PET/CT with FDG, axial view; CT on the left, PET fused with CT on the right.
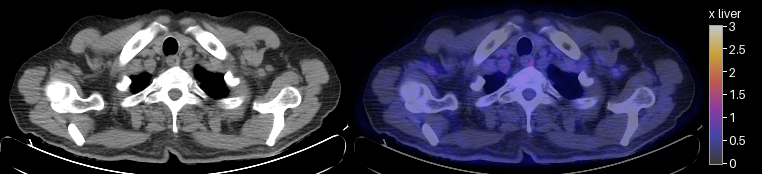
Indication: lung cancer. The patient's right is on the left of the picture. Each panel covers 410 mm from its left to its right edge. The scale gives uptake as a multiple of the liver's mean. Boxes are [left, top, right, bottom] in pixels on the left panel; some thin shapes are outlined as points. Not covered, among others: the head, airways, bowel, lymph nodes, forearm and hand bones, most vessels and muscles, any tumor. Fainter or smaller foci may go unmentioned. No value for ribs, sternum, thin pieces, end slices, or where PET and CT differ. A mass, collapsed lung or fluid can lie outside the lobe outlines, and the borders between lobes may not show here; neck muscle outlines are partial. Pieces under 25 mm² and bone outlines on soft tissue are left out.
Lower neck and top of the chest.
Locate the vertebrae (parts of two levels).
At [160, 67, 190, 83] and outline 164,84 185,85 188,92 200,101 199,104 187,102 180,107 175,115 176,131 173,128 172,111 165,102 146,102 148,96 158,92.
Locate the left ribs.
At [224, 67, 238, 85] and [191, 82, 206, 97] and [219, 98, 241, 107].
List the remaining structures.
Left deep back muscles: [179, 105, 202, 129]; mean uptake 0.4 times the liver's
Left thyroid lobe: [173, 33, 189, 50]
Left scapula: outline 286,86 298,91 300,102 283,112 283,127 274,142 268,144 273,116 270,113 261,113 254,108 254,103 272,100; mean uptake 0.4 times the liver's
Right thyroid lobe: [154, 33, 172, 53]
Right ribs: [116, 70, 131, 90] and outline 155,79 158,81 158,86 152,89 141,101 133,105 126,105 124,103 127,98 151,86
Left clavicle: [197, 32, 226, 59]; mean uptake 0.2 times the liver's
Right upper lobe: [130, 73, 149, 92]
Right deep back muscles: [144, 103, 170, 127]; mean uptake 0.4 times the liver's
Right clavicle: [120, 26, 154, 64]; mean uptake 0.3 times the liver's
Right humerus: [46, 79, 74, 108]; mean uptake 0.4 times the liver's
Left upper lobe: [194, 66, 228, 98]
Right scapula: [55, 91, 103, 114] and [68, 123, 83, 144]; mean uptake 0.5 times the liver's